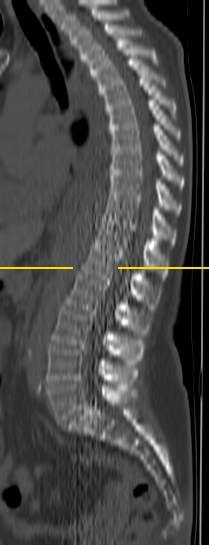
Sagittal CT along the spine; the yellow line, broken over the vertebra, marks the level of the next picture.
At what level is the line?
The line runs through the body of L1.
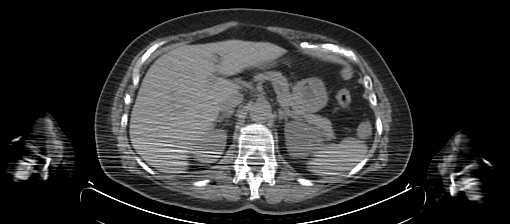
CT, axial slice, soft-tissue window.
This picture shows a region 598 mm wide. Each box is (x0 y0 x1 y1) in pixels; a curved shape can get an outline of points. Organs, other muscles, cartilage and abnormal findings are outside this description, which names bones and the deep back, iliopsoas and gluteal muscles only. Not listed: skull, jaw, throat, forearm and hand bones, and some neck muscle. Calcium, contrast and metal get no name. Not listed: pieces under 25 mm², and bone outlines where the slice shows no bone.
Part of T12: (248 173 268 198). The L1 vertebra is at (233 125 275 185). Left 8th rib: (365 77 371 88). The left 9th rib is at (370 95 376 104). The left 10th rib is at (377 119 381 133). The left 11th rib is at (350 160 365 174). The left 12th rib is at (298 179 311 185). The right 10th rib is at (122 116 126 126). The right 11th rib is at (137 159 152 173). Right 12th rib: (195 181 208 185). Left humerus: (451 175 465 190). Left deep back muscles: (261 178 311 202). Right deep back muscles at (199 178 247 198).